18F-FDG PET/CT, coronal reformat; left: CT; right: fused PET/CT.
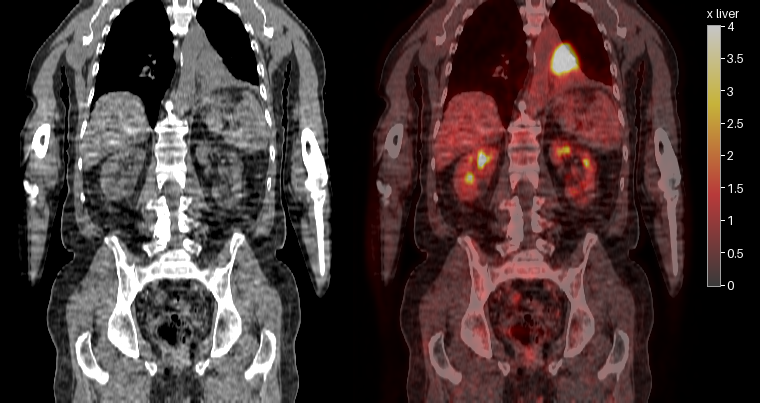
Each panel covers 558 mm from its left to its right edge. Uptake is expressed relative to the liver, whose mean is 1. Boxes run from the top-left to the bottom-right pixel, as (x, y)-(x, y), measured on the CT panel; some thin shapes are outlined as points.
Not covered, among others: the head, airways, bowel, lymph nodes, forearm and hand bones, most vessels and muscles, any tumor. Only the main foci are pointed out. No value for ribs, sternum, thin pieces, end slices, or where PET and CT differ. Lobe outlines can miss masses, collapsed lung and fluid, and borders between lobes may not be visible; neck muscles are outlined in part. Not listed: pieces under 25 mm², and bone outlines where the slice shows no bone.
The plane lies in the back part of the trunk.
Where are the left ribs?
At (194, 0)-(201, 5) and (226, 3)-(239, 15) and (246, 25)-(253, 33) and (251, 41)-(257, 52) and (257, 66)-(263, 77) and (260, 84)-(266, 99) and (265, 109)-(270, 124) and (271, 147)-(274, 161) and (268, 178)-(270, 190).
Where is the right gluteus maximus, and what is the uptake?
At (68, 294)-(80, 333); mean uptake 0.5 times the liver's.
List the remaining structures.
Left femur: (246, 331)-(275, 380); mean uptake 0.2 times the liver's
Right inferior pubic (ischiopubic) ramus and ischium: (145, 362)-(156, 374)
Vertebrae (parts of 10 levels): (171, 0)-(193, 11) and (173, 16)-(190, 30) and (174, 31)-(184, 33) and outline (168, 106) (171, 115) (174, 116) (174, 118) (177, 119) (178, 122) (181, 122) (181, 124) (161, 124) (164, 119) (169, 118) and (156, 128)-(184, 146) and (155, 150)-(185, 171) and (157, 172)-(184, 186) and (147, 197)-(167, 215) and (180, 197)-(190, 208) and (150, 212)-(169, 233) and (179, 212)-(196, 230) and (158, 231)-(161, 236) and (144, 234)-(168, 255) and (165, 241)-(200, 258); mean uptake 0.9 times the liver's
Left gluteus maximus: (273, 306)-(279, 324)
Stomach: (201, 97)-(226, 111)
Left gluteus medius: (234, 244)-(278, 327); mean uptake 0.3 times the liver's
Left kidney: (196, 144)-(242, 205); mean uptake 1.2 times the liver's
Left gluteus minimus: (237, 300)-(249, 318)
Right psoas: (140, 162)-(154, 202); mean uptake 0.5 times the liver's
Left ilium, acetabulum and ischium: (210, 234)-(244, 358); mean uptake 0.5 times the liver's
Spleen: (206, 91)-(266, 152); mean uptake 0.8 times the liver's
Left humerus: (301, 128)-(326, 190); mean uptake 0.2 times the liver's
Right gluteus medius: (78, 247)-(112, 327); mean uptake 0.4 times the liver's
Left iliacus: (216, 253)-(226, 265)
Right femur: (76, 334)-(108, 383); mean uptake 0.2 times the liver's
Right kidney: (100, 147)-(145, 199); mean uptake 1.3 times the liver's
Aorta: (175, 25)-(206, 111); mean uptake 0.8 times the liver's
Left psoas: (189, 162)-(204, 208); mean uptake 0.4 times the liver's
Right ribs: (167, 6)-(171, 15) and (109, 9)-(119, 21) and (102, 28)-(109, 36) and (97, 44)-(103, 55) and (92, 62)-(98, 77) and (88, 87)-(93, 105) and (81, 122)-(86, 136) and (78, 159)-(81, 168) and (81, 194)-(84, 199)
Right lower lobe: (96, 31)-(173, 108) and (152, 116)-(156, 121); mean uptake 0.3 times the liver's
Left inferior pubic (ischiopubic) ramus and ischium: (195, 359)-(208, 374)
Right scapula: outline (99, 0) (109, 0) (109, 2) (106, 2) (105, 5) (101, 6) (98, 15) (94, 21) (91, 22) (92, 36) (90, 43) (83, 43) (83, 37) (87, 37) (90, 33) (90, 22) (98, 11) (100, 5)
Right gluteus minimus: outline (114, 284) (116, 287) (115, 302) (110, 315) (103, 324) (106, 312) (109, 308) (109, 294) (111, 287) (113, 287)
Right upper lobe: (102, 0)-(168, 58); mean uptake 0.3 times the liver's
Left upper lobe: (199, 0)-(255, 71); mean uptake 0.3 times the liver's
Right humerus: (32, 122)-(50, 158) and (25, 181)-(37, 196); mean uptake 0.2 times the liver's
Liver: (83, 91)-(149, 168); here 1.0 times the whole liver's mean
Sacrum: (135, 256)-(214, 290); mean uptake 0.9 times the liver's
Right ilium, acetabulum and ischium: (105, 237)-(138, 358); mean uptake 0.7 times the liver's
Left scapula: outline (253, 0) (256, 0) (257, 5) (261, 6) (261, 8) (263, 9) (266, 27) (272, 28) (272, 36) (267, 36) (267, 34) (264, 33) (264, 16) (262, 15) (260, 9) (257, 8)
Increased uptake in or close to the left kidney lies at (205, 147)-(216, 155) and (230, 159)-(236, 168); brightest of these: peak uptake 3.6 times the liver's mean. Increased uptake in or close to the right kidney lies at (111, 172)-(121, 183), (117, 156)-(119, 161) and (124, 150)-(138, 168); brightest of these: peak above 4 times the liver's mean, the top of the scale.
Increased uptake in the chest, left of the midline, next to the aorta and the left upper lobe covers (197, 41)-(227, 80) (peak above 4 times the liver's mean, the top of the scale).